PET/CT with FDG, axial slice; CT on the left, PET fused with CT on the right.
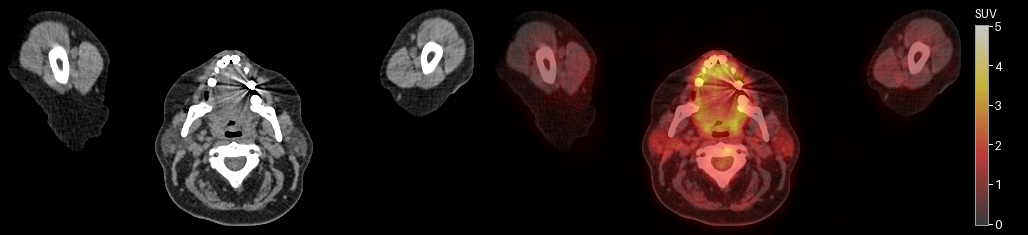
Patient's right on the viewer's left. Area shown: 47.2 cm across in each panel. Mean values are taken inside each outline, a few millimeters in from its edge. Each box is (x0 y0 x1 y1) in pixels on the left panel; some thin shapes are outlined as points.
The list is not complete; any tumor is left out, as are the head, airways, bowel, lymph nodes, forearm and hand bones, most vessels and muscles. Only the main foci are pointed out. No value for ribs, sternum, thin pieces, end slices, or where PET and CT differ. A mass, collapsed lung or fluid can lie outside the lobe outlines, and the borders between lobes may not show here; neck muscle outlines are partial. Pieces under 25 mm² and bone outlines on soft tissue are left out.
Level of the upper cervical spine.
[{"structure": "left humerus", "location": "(421 40 442 73)", "uptake": "SUVmean about 1.0"}, {"structure": "right humerus", "location": "(49 44 68 82)", "uptake": "SUVmean about 0.9"}, {"structure": "cervical vertebra", "location": "(209 143 259 186)", "uptake": "SUVmean about 2.2"}]
A focus of increased uptake lies at the level of the upper neck, over 4 cm in front of the spine, near the midline, at (207 57 255 89); peak SUV 3.7 in this picture. There is a focus of increased uptake at the level of the upper neck, near the midline, in front of the spine (peak SUV 3.5 in this picture), at (208 97 259 134).